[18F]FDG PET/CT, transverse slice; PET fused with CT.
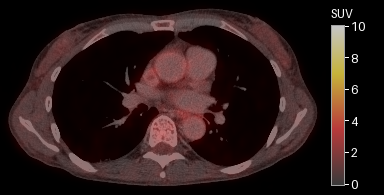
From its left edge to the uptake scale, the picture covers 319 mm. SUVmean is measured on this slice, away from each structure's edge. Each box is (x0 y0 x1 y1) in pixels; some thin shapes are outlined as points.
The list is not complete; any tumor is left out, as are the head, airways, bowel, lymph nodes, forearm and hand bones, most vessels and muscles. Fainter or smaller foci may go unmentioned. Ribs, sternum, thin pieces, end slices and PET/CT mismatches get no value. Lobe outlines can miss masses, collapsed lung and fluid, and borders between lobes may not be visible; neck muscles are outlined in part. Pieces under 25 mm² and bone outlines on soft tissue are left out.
The slice passes through the chest.
Left lower lobe (192 114 273 162): SUVmean 0.3. The right lower lobe is at (52 94 150 157), SUVmean 0.3. Right middle lobe, (54 54 141 103), SUVmean 0.2. The left upper lobe is at (180 26 279 122), SUVmean 0.3. Right upper lobe (78 31 173 68): SUVmean 0.3. Left atrium at (171 92 188 102). Aorta (155 52 185 80) and (183 117 205 139): SUVmean 1.4. Pulmonary artery, (186 46 216 79) and (218 115 225 122), SUVmean 1.2. Left deep back muscles, (167 161 206 179), SUVmean 0.6. Right deep back muscles (121 160 159 177): SUVmean 0.7. Left scapula: (277 109 306 142). Right scapula: (20 118 58 150). The sternum is at (151 20 174 29). The vertebra is at (149 115 176 145) and (144 152 182 167), SUVmean 1.9. Right ribs: (84 31 105 48) and (52 67 60 79) and (46 97 51 110) and (52 124 59 139) and (70 154 95 171). Left ribs at (221 21 244 38) and (271 61 279 75) and (280 98 283 110) and (267 127 276 145) and (223 161 250 173).